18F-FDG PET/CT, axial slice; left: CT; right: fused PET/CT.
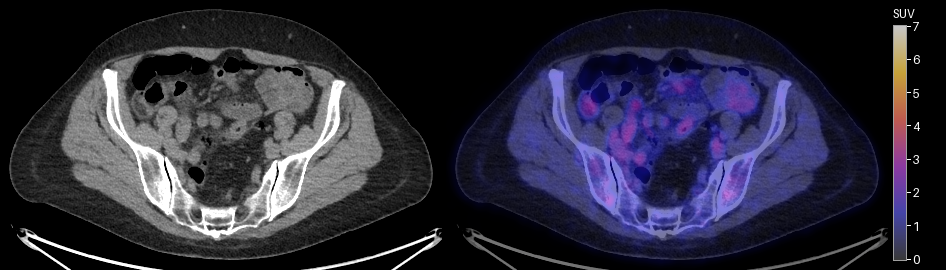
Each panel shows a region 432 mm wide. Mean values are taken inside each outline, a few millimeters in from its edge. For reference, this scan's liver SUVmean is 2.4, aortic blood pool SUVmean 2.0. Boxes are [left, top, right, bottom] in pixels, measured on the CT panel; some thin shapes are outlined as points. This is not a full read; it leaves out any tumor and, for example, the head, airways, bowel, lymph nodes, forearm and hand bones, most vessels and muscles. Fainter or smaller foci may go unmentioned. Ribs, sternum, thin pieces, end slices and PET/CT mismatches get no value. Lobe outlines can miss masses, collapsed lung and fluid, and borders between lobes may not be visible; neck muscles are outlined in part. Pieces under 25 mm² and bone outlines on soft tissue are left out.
Pelvic level.
| Structure | Location | Uptake |
|---|---|---|
| right iliac artery | [176, 125, 183, 138] | - |
| left iliac vein | [265, 143, 279, 158] | - |
| right iliac vein | [164, 138, 177, 150] | - |
| left gluteus maximus | outline 355,176 362,177 363,182 353,192 287,227 266,230 303,201 | mean SUV 0.8 |
| right gluteus maximus | outline 75,164 88,166 126,187 149,206 161,211 177,230 165,231 120,201 81,182 72,172 | mean SUV 0.8 |
| left gluteus medius | outline 358,101 365,105 370,116 377,147 375,157 367,164 303,194 304,181 311,169 350,132 353,109 | mean SUV 0.9 |
| right gluteus medius | [64, 96, 140, 188] | mean SUV 0.9 |
| left gluteus minimus | outline 344,91 352,99 348,127 335,144 317,156 339,126 340,98 | mean SUV 0.7 |
| right gluteus minimus | outline 98,84 103,91 105,116 126,146 126,151 106,135 98,122 93,108 94,89 | mean SUV 0.7 |
| left iliopsoas muscle | [274, 89, 330, 154] | mean SUV 0.9 |
| right iliopsoas muscle | [119, 98, 175, 147] | mean SUV 0.8 |
| left iliac bone | outline 335,80 344,83 338,102 338,126 308,160 293,203 271,217 271,195 278,177 278,164 305,151 319,139 328,121 | mean SUV 1.7 |
| right iliac bone | outline 107,69 116,74 117,108 124,129 133,140 152,149 163,159 169,183 166,210 146,195 134,151 108,120 107,90 103,79 103,72 | mean SUV 1.6 |
| sacrum | outline 166,162 174,169 182,189 194,201 188,210 194,223 202,220 201,207 234,208 236,222 246,219 250,212 247,200 258,191 269,169 275,168 268,197 268,217 256,226 241,227 216,237 177,222 169,212 172,182 | mean SUV 1.3 |